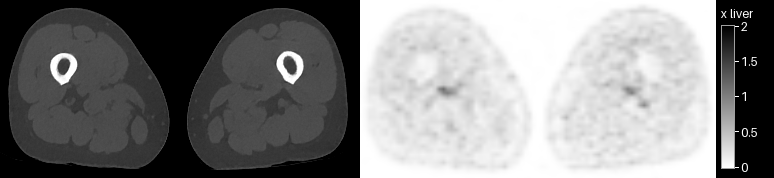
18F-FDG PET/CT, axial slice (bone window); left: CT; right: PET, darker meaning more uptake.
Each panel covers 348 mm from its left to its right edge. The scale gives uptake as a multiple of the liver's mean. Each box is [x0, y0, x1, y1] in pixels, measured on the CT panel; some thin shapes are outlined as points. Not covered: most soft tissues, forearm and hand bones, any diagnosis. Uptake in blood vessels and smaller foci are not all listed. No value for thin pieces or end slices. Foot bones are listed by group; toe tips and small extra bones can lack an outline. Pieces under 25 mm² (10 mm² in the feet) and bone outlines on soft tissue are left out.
Thighs.
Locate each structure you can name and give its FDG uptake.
[{"structure": "left femur", "location": "[276, 49, 304, 83]", "uptake": "mean uptake 0.1 times the liver's"}, {"structure": "right femur", "location": "[50, 50, 77, 85]", "uptake": "mean uptake 0.1 times the liver's"}]